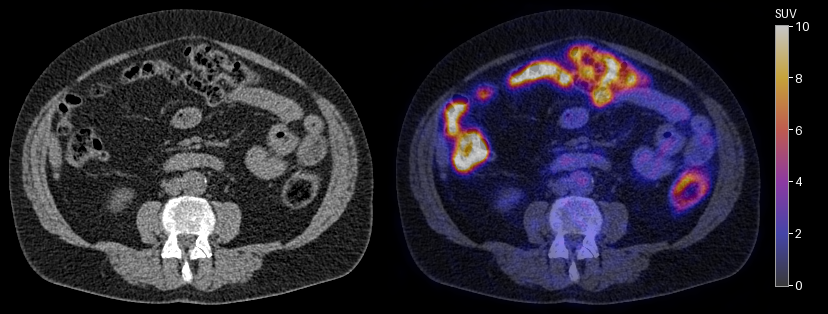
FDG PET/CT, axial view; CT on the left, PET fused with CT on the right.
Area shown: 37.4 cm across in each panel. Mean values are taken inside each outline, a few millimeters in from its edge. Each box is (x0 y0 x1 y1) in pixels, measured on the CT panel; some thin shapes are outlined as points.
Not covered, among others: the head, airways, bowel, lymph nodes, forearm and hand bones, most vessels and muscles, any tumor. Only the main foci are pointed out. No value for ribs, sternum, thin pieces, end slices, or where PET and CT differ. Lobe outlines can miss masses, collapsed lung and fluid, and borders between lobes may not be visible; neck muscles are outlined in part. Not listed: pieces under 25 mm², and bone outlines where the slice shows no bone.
Abdomen.
[{"structure": "right kidney", "location": "(110 189 132 211)"}, {"structure": "liver", "location": "(47 135 62 168)"}, {"structure": "aorta", "location": "(181 170 206 194)", "uptake": "SUVmean about 2.4"}, {"structure": "inferior vena cava", "location": "(166 178 182 194)"}, {"structure": "left deep back muscles", "location": "(195 250 255 288)", "uptake": "SUVmean about 0.7"}, {"structure": "right deep back muscles", "location": "(116 254 180 288)", "uptake": "SUVmean about 0.7"}, {"structure": "left psoas", "location": "(215 203 239 240)", "uptake": "SUVmean about 0.8"}, {"structure": "right psoas", "location": "(136 201 159 240)", "uptake": "SUVmean about 0.9"}, {"structure": "vertebrae (parts of two levels)", "location": "(161 197 214 257) and (167 247 180 257) and (190 247 205 259) and (183 263 191 280)", "uptake": "SUVmean about 2.1"}]
Further areas of uptake in the abdomen or pelvis: (121 45 260 107), (56 99 102 173), (285 170 321 208) and (90 88 103 100); brightest of these: peak over SUV 10, where the scale ends.